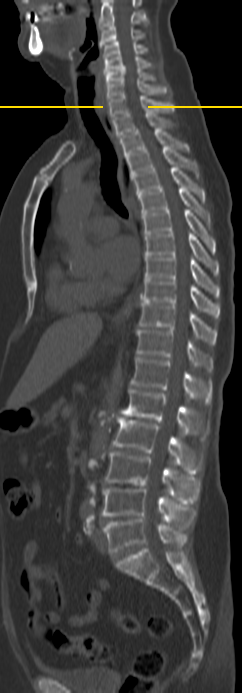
Sagittal CT along the spine; the yellow line, broken over the vertebra, marks the level of the next picture.
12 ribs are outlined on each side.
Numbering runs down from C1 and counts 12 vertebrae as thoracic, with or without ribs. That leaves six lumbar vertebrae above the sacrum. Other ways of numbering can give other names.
The slice is at T1.
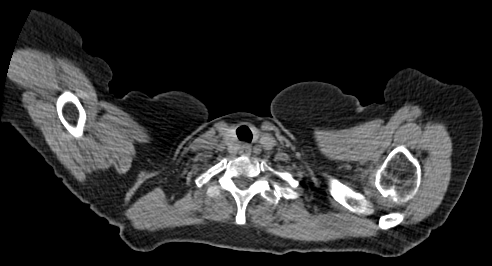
Axial CT, soft-tissue window.
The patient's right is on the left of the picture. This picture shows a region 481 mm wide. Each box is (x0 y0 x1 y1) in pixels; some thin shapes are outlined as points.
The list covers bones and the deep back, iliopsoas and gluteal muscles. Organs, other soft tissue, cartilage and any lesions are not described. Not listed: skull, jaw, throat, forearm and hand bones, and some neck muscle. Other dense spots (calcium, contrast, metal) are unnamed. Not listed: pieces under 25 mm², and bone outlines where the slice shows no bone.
On this slice:
T1 vertebra: (218 157 260 223)
Part of T2: (257 182 279 203) and (209 187 217 195)
Left 1st rib: (261 161 297 186)
Left 2nd rib: (275 185 296 198)
Right 1st rib: (195 161 224 185)
Left clavicle: (330 179 370 211)
Left humerus: (375 145 420 202)
Right humerus: (56 91 85 138)
Left scapula: (379 213 402 229)
Left deep back muscles: (248 199 274 224)
Right deep back muscles: (206 194 233 218)